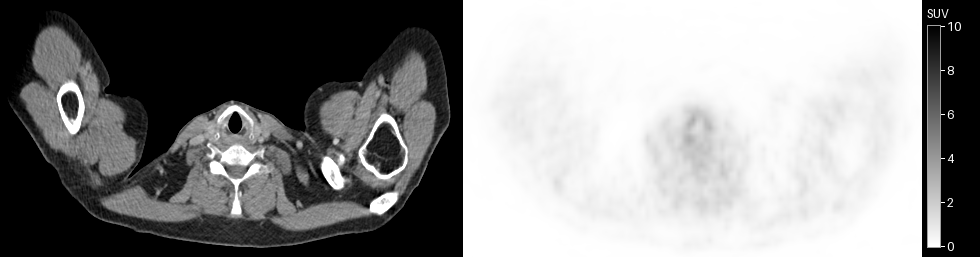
PET/CT with FDG, transverse slice; CT on the left, PET in inverted gray scale on the right.
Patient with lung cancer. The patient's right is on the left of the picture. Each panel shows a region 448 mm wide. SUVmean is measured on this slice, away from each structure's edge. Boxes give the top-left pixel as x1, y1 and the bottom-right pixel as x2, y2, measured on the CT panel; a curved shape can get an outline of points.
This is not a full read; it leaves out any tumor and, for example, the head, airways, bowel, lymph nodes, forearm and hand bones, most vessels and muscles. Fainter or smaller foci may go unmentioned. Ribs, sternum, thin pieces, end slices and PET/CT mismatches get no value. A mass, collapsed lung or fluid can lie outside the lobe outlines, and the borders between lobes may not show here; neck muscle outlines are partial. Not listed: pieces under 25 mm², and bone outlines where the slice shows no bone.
Lower neck.
Structures:
- Left lobe of the thyroid: x1=253 y1=125 x2=260 y2=141
- Right lobe of the thyroid: x1=207 y1=125 x2=216 y2=141
- Left paraspinal muscles (part): x1=243 y1=185 x2=269 y2=213; mean SUV 1.4
- Right paraspinal muscles (part): x1=200 y1=183 x2=224 y2=207; mean SUV 1.2
- Left clavicle: x1=321 y1=156 x2=344 y2=188; mean SUV 0.7
- Left humerus: x1=359 y1=114 x2=407 y2=179; mean SUV 0.3
- Right humerus: x1=57 y1=83 x2=84 y2=135; mean SUV 0.6
- Left scapula: x1=370 y1=193 x2=396 y2=214 and x1=334 y1=155 x2=343 y2=177; mean SUV 0.6
- Cervical vertebrae (parts of two levels): x1=208 y1=143 x2=262 y2=164 and x1=210 y1=162 x2=227 y2=176 and x1=245 y1=165 x2=272 y2=175 and x1=231 y1=179 x2=241 y2=185 and x1=233 y1=196 x2=239 y2=213; mean SUV 2.1